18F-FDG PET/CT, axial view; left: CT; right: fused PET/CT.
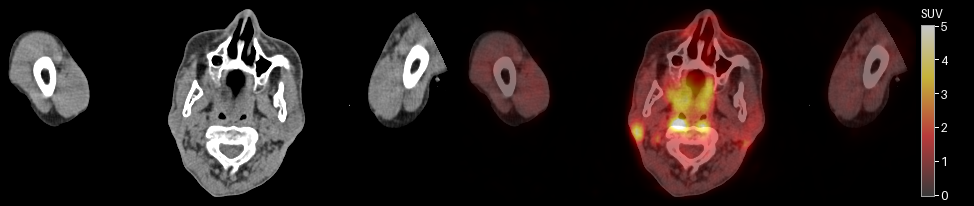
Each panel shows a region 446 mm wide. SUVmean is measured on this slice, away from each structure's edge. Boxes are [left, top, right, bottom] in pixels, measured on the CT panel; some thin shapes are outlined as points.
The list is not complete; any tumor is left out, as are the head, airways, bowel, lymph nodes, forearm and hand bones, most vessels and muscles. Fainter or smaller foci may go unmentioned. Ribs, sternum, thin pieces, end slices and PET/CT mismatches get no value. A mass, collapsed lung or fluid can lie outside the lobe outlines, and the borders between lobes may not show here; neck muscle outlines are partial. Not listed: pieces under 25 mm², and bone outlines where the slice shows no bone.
Level of the upper cervical spine.
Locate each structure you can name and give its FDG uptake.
Outlined structures:
Left humerus: [404, 43, 428, 87]; mean SUV 0.4
Right humerus: [34, 55, 55, 95]; mean SUV 0.4
Cervical vertebra: [206, 125, 257, 172]; mean SUV 1.8
A focus of increased uptake lies at the level of the upper neck, near the midline, next to the spine, at [207, 79, 253, 129]; peak above the display maximum of SUV 5. There is a focus of increased uptake at the level of the upper neck, near the midline, next to the spine (SUV up to 4.7 here), at [232, 118, 249, 128]. There is a focus of increased uptake at the level of the upper neck, far right of the midline (SUV up to 4.3 here), at [172, 124, 182, 139]. Uptake next to a vertebra can come from degenerative change or muscle, though infection, inflammation or a tumor can look alike.